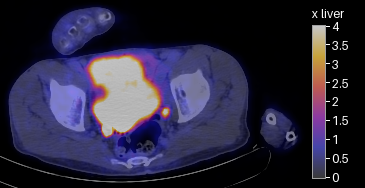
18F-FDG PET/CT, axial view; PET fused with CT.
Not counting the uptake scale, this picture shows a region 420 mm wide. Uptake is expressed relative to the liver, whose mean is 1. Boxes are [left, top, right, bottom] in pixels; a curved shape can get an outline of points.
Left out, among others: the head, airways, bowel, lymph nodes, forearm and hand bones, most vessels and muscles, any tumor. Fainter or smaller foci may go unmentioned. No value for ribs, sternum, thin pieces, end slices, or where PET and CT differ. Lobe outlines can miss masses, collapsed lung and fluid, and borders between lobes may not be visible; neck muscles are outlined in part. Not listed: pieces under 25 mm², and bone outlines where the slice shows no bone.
Pelvic level.
| Structure | Location | Uptake |
|---|---|---|
| urinary bladder | [94, 61, 153, 121] | peak above 4 times the liver's mean, the top of the scale |
| left external iliac or femoral artery | [167, 52, 178, 64] | - |
| right external iliac or femoral artery | [70, 62, 81, 70] | - |
| left external iliac or femoral vein | [155, 61, 170, 85] | - |
| right external iliac or femoral vein | [81, 70, 90, 85] | - |
| left gluteus maximus | [167, 109, 240, 160] | mean uptake 0.2 times the liver's |
| right gluteus maximus | [18, 129, 109, 166] | mean uptake 0.4 times the liver's |
| left gluteus medius | [211, 59, 243, 119] | mean uptake 0.3 times the liver's |
| right gluteus medius | [10, 84, 45, 135] | mean uptake 0.4 times the liver's |
| left gluteus minimus | [202, 61, 224, 115] | mean uptake 0.3 times the liver's |
| right gluteus minimus | outline 33,83 59,125 47,122 33,110 29,99 30,87 | mean uptake 0.4 times the liver's |
| left iliopsoas | [171, 49, 204, 74] | mean uptake 0.4 times the liver's |
| right iliopsoas | [39, 62, 82, 86] | mean uptake 0.5 times the liver's |
| left ilium and acetabulum | [171, 69, 209, 122] | mean uptake 0.5 times the liver's |
| right ilium and acetabulum | [50, 79, 84, 131] | mean uptake 0.7 times the liver's |
| sacrum | outline 159,154 161,156 154,158 147,165 139,163 127,167 121,163 111,162 112,159 119,162 126,162 136,157 150,159 | - |
Increased uptake in or close to the urinary bladder lies at [87, 55, 160, 137]; peak above 4 times the liver's mean, the top of the scale.
There is also increased uptake at [161, 107, 169, 117] (peak above 4 times the liver's mean, the top of the scale).